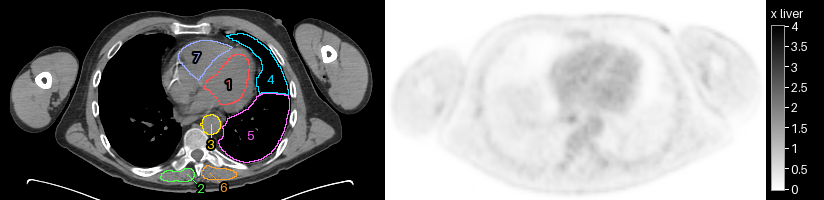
FDG PET/CT, axial slice; left: CT; right: PET, darker meaning more uptake.
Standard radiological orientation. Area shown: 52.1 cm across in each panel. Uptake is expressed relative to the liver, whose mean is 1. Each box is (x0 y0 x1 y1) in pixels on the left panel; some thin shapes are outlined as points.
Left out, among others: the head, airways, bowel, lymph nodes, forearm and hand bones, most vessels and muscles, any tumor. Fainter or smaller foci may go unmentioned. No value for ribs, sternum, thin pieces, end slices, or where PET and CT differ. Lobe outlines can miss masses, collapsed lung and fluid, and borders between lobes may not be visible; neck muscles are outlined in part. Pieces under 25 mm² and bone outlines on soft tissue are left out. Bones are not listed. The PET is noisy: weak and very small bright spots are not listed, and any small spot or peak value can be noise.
The slice passes through the chest.
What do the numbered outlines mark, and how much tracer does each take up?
1: left ventricle, mean uptake 1.0 times the liver's
2: right deep back muscles, mean uptake 0.4 times the liver's
3: aorta, mean uptake 1.0 times the liver's
4: left upper lobe, mean uptake 0.1 times the liver's
5: left lower lobe, mean uptake 0.3 times the liver's
6: left deep back muscles, mean uptake 0.5 times the liver's
7: right ventricle, mean uptake 0.9 times the liver's
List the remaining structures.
Right lower lobe: (98 96 180 167); mean uptake 0.3 times the liver's
Right middle lobe: (98 34 171 102); mean uptake 0.2 times the liver's
Myocardium: outline 239,47 249,51 254,60 253,91 250,99 241,108 227,111 221,105 238,101 246,89 249,79 249,59 242,53 234,53 227,58 215,74 205,80 203,86 200,85 200,79 219,56 232,48; mean uptake 0.8 times the liver's
Left atrium: (189 89 219 111); mean uptake 0.8 times the liver's
Right atrium: (161 63 198 102); mean uptake 0.9 times the liver's